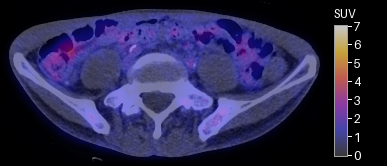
18F-FDG PET/CT, axial view; PET fused with CT.
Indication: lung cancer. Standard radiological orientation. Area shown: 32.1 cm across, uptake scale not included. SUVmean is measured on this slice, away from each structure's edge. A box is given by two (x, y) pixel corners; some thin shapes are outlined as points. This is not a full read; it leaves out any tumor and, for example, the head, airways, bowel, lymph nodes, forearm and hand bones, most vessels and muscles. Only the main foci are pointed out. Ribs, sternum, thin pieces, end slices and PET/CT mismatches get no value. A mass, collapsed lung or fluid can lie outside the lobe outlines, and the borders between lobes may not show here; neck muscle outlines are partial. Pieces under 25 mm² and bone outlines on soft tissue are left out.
Pelvic level.
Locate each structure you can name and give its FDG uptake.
| Structure | Location | Uptake |
|---|---|---|
| left iliac artery | (185, 57)-(197, 66) | - |
| right iliac artery | (129, 44)-(138, 54) | - |
| right iliac vein | (121, 54)-(134, 68) | - |
| left paraspinal muscles | (162, 120)-(197, 154) | mean SUV 0.6 |
| right paraspinal muscles | (113, 117)-(152, 153) | mean SUV 0.7 |
| left gluteus medius | outline (296, 84) (300, 84) (298, 93) (268, 116) (224, 130) (225, 124) (233, 118) | mean SUV 0.6 |
| right gluteus medius | outline (36, 87) (46, 90) (48, 94) (54, 95) (74, 109) (86, 123) (75, 122) (59, 113) (42, 99) | mean SUV 0.6 |
| left psoas muscle | (198, 55)-(235, 89) | mean SUV 0.6 |
| left iliacus muscle | (227, 89)-(266, 99) | - |
| right psoas muscle | (81, 49)-(120, 86) | mean SUV 0.6 |
| right iliacus muscle | (56, 86)-(81, 96) | - |
| left iliac bone | outline (307, 54) (315, 57) (315, 71) (311, 77) (239, 111) (206, 139) (199, 137) (199, 124) (218, 108) (219, 100) (249, 101) (265, 95) (286, 80) | mean SUV 1.3 |
| right iliac bone | outline (15, 52) (20, 52) (27, 63) (62, 94) (76, 100) (92, 101) (95, 110) (108, 123) (108, 133) (98, 133) (72, 106) (19, 73) (13, 63) | mean SUV 1.3 |
| sacrum | outline (179, 77) (186, 78) (193, 87) (208, 95) (211, 105) (200, 110) (192, 106) (176, 106) (161, 121) (158, 133) (153, 118) (141, 108) (125, 110) (123, 103) (117, 106) (104, 103) (107, 95) (135, 78) (143, 83) | mean SUV 1.3 |
| vertebra | (135, 54)-(174, 68) and (127, 109)-(137, 113) | - |